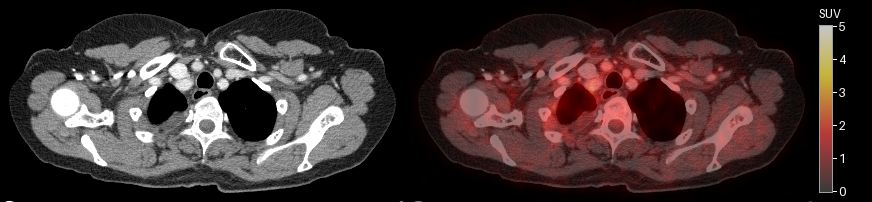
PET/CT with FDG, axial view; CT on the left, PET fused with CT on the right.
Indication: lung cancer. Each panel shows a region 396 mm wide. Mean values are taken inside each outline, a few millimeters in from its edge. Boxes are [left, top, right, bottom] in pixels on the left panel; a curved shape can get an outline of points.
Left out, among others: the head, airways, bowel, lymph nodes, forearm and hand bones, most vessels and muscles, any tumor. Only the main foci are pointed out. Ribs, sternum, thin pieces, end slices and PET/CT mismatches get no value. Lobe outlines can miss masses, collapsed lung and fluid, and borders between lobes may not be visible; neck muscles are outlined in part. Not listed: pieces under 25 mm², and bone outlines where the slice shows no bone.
The slice passes through the thoracic inlet.
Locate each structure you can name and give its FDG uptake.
Anatomy and uptake:
- Left upper lobe: [220, 79, 275, 139]; SUVmean 0.5
- Right upper lobe: [149, 83, 186, 122]
- Left deep back muscles: [209, 140, 235, 158]; SUVmean 0.6
- Right deep back muscles: [169, 136, 200, 158]; SUVmean 0.6
- Left clavicle: [221, 44, 256, 71]; SUVmean 0.6
- Right clavicle: [140, 56, 170, 79]; SUVmean 0.9
- Right humerus: [49, 86, 82, 120]; SUVmean 0.5
- Left scapula: outline 332,104 341,109 343,119 330,126 310,152 310,167 299,170 306,148 297,140; SUVmean 1.0
- Right scapula: outline 83,104 91,113 106,108 112,113 110,123 96,126 89,133 104,164 97,163 82,145 85,131 64,122; SUVmean 0.8
- Vertebrae (parts of two levels): [196, 97, 215, 105] and outline 209,105 219,105 222,130 229,138 213,139 203,152 199,139 191,133 181,133 192,127 196,110
- Right ribs: [146, 86, 155, 96] and [130, 108, 140, 119] and [185, 112, 192, 122] and [136, 131, 149, 141]
- Left ribs: [252, 79, 269, 90] and [276, 100, 286, 113] and [267, 130, 282, 144]